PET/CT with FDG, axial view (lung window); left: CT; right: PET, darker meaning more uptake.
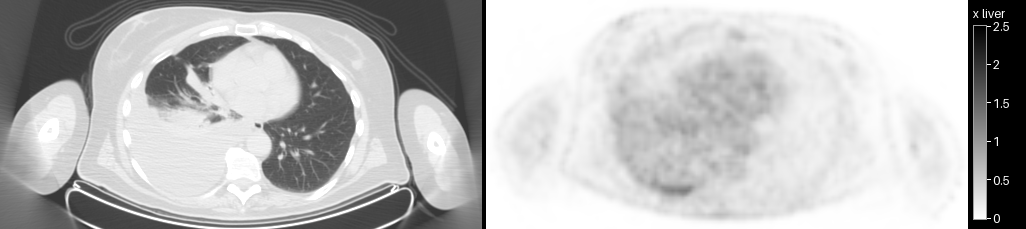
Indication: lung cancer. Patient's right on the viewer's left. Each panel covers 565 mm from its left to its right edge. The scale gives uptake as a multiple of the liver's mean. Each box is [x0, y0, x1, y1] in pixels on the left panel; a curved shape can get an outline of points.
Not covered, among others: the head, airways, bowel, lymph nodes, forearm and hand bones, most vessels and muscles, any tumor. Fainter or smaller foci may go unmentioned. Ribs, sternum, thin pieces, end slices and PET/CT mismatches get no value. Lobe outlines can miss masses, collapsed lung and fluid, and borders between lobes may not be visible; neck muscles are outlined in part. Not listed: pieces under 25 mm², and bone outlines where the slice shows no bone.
Thoracic level.
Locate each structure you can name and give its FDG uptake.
[{"structure": "left lower lobe", "location": "[262, 100, 355, 192]", "uptake": "mean uptake 0.2 times the liver's"}, {"structure": "right middle lobe", "location": "[146, 57, 195, 102]", "uptake": "mean uptake 0.3 times the liver's"}, {"structure": "left upper lobe", "location": "outline 256,36 286,38 315,55 339,78 350,95 350,100 312,116 296,119 283,117 298,103 301,94 299,79 296,70 278,47", "uptake": "mean uptake 0.2 times the liver's"}, {"structure": "right upper lobe", "location": "[172, 36, 246, 81]", "uptake": "mean uptake 0.2 times the liver's"}, {"structure": "myocardium", "location": "[267, 76, 295, 109]"}, {"structure": "left atrium", "location": "[229, 90, 275, 117]", "uptake": "mean uptake 0.7 times the liver's"}, {"structure": "right atrium", "location": "[213, 54, 237, 91]", "uptake": "mean uptake 0.7 times the liver's"}, {"structure": "right ventricle", "location": "[257, 50, 285, 77]", "uptake": "mean uptake 0.6 times the liver's"}, {"structure": "aorta", "location": "[246, 131, 270, 155] and [239, 61, 261, 86]", "uptake": "mean uptake 0.7 times the liver's"}, {"structure": "left deep back muscles", "location": "[248, 196, 285, 209]", "uptake": "mean uptake 0.3 times the liver's"}, {"structure": "right deep back muscles", "location": "[206, 193, 238, 209]", "uptake": "mean uptake 0.4 times the liver's"}, {"structure": "left humerus", "location": "[428, 132, 444, 154]", "uptake": "mean uptake 0.2 times the liver's"}, {"structure": "right humerus", "location": "[39, 118, 58, 140]", "uptake": "mean uptake 0.3 times the liver's"}, {"structure": "sternum", "location": "[234, 24, 257, 35]"}, {"structure": "vertebra", "location": "[227, 150, 259, 180] and [228, 186, 260, 202]", "uptake": "mean uptake 0.6 times the liver's"}, {"structure": "right ribs", "location": "[153, 51, 169, 62] and [131, 73, 141, 88] and [123, 101, 129, 115] and [124, 130, 130, 145] and [132, 160, 148, 182] and [197, 187, 219, 198]"}, {"structure": "left ribs", "location": "[331, 66, 345, 80] and [351, 92, 359, 107] and [356, 120, 362, 135] and [345, 146, 353, 165] and [307, 180, 336, 199]"}]